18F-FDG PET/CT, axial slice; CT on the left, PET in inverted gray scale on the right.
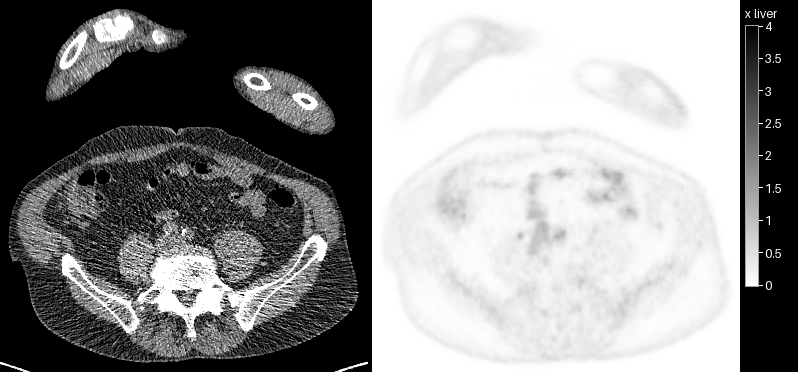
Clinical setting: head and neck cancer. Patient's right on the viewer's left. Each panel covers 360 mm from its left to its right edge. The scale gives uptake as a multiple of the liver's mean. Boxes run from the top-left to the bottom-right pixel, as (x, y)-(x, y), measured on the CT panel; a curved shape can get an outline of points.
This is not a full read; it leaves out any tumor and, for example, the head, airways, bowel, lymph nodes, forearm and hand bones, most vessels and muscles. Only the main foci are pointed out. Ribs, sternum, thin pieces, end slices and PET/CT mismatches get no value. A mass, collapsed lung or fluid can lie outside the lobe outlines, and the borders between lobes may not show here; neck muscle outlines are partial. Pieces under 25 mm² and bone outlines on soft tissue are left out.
Pelvic level.
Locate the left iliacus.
At (252, 276)-(270, 284) and (289, 253)-(296, 262).
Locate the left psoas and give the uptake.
At (215, 231)-(259, 276); mean uptake 0.3 times the liver's.
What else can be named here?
Left common iliac vein: (169, 236)-(187, 247)
Right common iliac vein: (155, 236)-(170, 250)
Right iliacus: (92, 277)-(119, 292)
Right gluteus medius: outline (67, 284) (76, 285) (96, 300) (111, 314) (113, 321) (108, 323) (101, 320) (80, 306) (67, 292); mean uptake 0.2 times the liver's
Right ilium: outline (66, 253) (96, 287) (130, 303) (139, 322) (133, 332) (127, 332) (107, 309) (63, 273) (61, 260); mean uptake 0.5 times the liver's
Right psoas: (120, 236)-(151, 281); mean uptake 0.3 times the liver's
Right deep back muscles: (140, 314)-(187, 355); mean uptake 0.3 times the liver's
Vertebra: (138, 256)-(228, 336); mean uptake 0.3 times the liver's
Right common iliac artery: (163, 222)-(177, 235)
Left ilium: outline (313, 234) (317, 234) (327, 246) (322, 259) (313, 260) (300, 274) (274, 292) (259, 309) (251, 327) (243, 330) (235, 315) (245, 293) (282, 277) (295, 264); mean uptake 0.5 times the liver's
Left gluteus medius: outline (312, 263) (318, 267) (318, 278) (310, 290) (281, 315) (260, 321) (259, 314) (266, 302); mean uptake 0.2 times the liver's
Sacrum: (229, 293)-(241, 306)
Left deep back muscles: (198, 317)-(239, 352); mean uptake 0.3 times the liver's
Left common iliac artery: (181, 227)-(194, 239)